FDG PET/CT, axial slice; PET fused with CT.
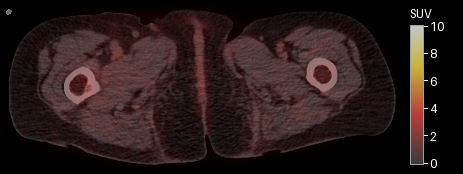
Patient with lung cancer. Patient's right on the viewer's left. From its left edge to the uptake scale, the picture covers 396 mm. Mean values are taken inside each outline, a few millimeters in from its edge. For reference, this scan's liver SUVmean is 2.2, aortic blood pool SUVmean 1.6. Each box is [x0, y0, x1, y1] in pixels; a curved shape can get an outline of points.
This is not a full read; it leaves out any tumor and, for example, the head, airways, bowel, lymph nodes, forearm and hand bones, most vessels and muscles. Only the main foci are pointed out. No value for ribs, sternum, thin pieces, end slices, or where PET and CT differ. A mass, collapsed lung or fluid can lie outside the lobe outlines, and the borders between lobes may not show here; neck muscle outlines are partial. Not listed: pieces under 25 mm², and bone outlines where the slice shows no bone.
Level of the upper thighs, below the pelvic bones.
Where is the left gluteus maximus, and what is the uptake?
At [263, 96, 328, 137]; SUVmean 0.7.
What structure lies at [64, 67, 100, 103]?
Right femur, SUVmean 1.4.
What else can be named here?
Right gluteus maximus: [76, 112, 148, 146]; SUVmean 0.8
Left femur: [306, 58, 336, 91]; SUVmean 1.2